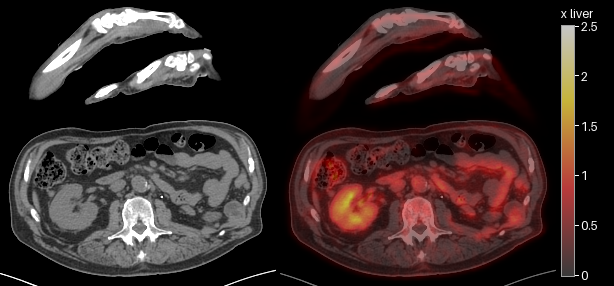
18F-FDG PET/CT, axial slice; CT on the left, PET fused with CT on the right.
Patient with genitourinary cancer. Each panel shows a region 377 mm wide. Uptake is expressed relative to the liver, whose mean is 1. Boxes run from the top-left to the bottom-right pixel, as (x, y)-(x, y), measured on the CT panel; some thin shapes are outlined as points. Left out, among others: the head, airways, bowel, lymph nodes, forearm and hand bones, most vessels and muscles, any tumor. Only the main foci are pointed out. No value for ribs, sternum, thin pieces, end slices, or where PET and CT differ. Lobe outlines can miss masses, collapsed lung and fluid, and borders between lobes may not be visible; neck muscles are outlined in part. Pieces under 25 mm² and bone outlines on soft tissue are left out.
Abdomen.
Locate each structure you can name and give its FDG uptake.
Right kidney, (49, 184)-(98, 229), mean uptake 1.2 times the liver's. The liver is at (33, 191)-(40, 211). Pancreas at (131, 165)-(139, 169). Aorta (131, 175)-(148, 192): mean uptake 0.8 times the liver's. Inferior vena cava, (110, 180)-(125, 191), mean uptake 0.8 times the liver's. The left deep back muscles are at (146, 235)-(203, 262), mean uptake 0.2 times the liver's. Right deep back muscles (81, 240)-(137, 265): mean uptake 0.2 times the liver's. Left psoas, (155, 201)-(171, 225), mean uptake 0.2 times the liver's. Right psoas, (109, 202)-(118, 229), mean uptake 0.2 times the liver's. Vertebrae (parts of two levels) (109, 197)-(170, 244) and (139, 251)-(143, 258): mean uptake 0.7 times the liver's. Right ribs: (24, 168)-(27, 180) and (32, 210)-(38, 221). Left ribs at (249, 160)-(253, 171) and (243, 196)-(249, 204) and (219, 230)-(224, 234).